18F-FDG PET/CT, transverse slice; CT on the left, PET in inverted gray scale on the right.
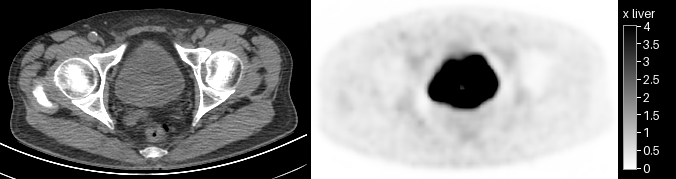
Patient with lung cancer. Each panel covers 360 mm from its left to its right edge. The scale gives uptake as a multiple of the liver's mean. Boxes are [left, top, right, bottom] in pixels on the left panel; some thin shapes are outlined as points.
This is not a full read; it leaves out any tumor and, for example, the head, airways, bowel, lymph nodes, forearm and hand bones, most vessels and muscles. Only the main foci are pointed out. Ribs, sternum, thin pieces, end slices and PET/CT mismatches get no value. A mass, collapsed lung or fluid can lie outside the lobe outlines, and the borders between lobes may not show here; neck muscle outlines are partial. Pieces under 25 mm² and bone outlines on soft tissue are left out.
Pelvic level.
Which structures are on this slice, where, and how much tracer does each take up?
| Structure | Location | Uptake |
|---|---|---|
| bladder | [117, 42, 183, 95] | peak above the display maximum of 4 x liver |
| left external iliac or femoral artery | [196, 28, 205, 37] | - |
| right femoral artery | [88, 32, 97, 41] | - |
| left external iliac or femoral vein | [190, 33, 197, 41] | - |
| right femoral vein | [98, 38, 103, 43] | - |
| left gluteus maximus | outline 263,100 269,101 272,114 257,129 200,154 181,159 173,157 173,151 183,141 203,128 | about 0.4 x liver |
| right gluteus maximus | outline 32,112 79,124 115,139 127,146 135,154 136,160 127,162 61,142 31,124 29,115 | about 0.4 x liver |
| left gluteus medius | [252, 64, 275, 101] | - |
| right gluteus medius | [23, 79, 37, 105] | - |
| left gluteus minimus | [240, 58, 258, 95] | - |
| left iliopsoas muscle | [202, 29, 236, 49] | about 0.4 x liver |
| right iliopsoas muscle | [61, 37, 92, 52] | about 0.5 x liver |
| left pelvic bone around the acetabulum | outline 177,46 190,50 209,50 210,57 207,63 201,65 201,74 204,77 207,75 213,83 233,90 195,123 194,118 200,105 200,90 192,67 183,60 | about 0.8 x liver |
| right pelvic bone around the acetabulum | outline 122,45 125,46 120,58 106,72 102,88 102,104 111,122 108,126 83,111 72,100 87,94 100,79 100,74 89,61 89,57 109,53 | about 0.9 x liver |
| coccyx or lowest sacrum | [143, 147, 165, 156] | - |
| left femur | [205, 51, 241, 90] | about 0.2 x liver |
| right femur | [53, 58, 95, 99] and [33, 85, 51, 107] | about 0.3 x liver |
On PET there is increased uptake at [116, 52, 187, 109], in or next to the bladder (peak above the display maximum of 4 x liver).